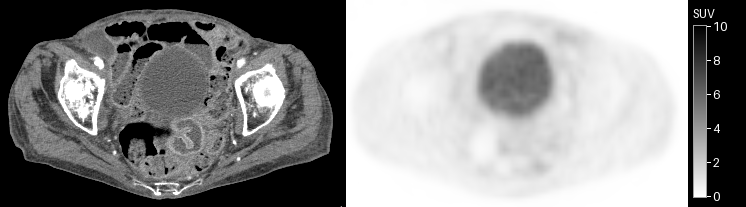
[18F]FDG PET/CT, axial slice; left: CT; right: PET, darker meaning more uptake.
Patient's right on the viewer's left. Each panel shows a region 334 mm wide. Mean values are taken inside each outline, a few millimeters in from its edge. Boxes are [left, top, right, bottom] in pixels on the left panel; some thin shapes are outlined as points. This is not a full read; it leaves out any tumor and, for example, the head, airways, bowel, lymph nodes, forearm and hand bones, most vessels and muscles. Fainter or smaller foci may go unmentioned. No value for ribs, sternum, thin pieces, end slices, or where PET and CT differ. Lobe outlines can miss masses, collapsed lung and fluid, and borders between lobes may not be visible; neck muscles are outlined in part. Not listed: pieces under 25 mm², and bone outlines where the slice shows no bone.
Pelvis.
Anatomy and uptake:
- Left external iliac or femoral artery: [236, 57, 246, 67]
- Right external iliac or femoral artery: [93, 57, 102, 67]
- Left external iliac or femoral vein: [232, 66, 240, 76]
- Left gluteus maximus: outline 316,120 319,132 305,147 232,175 218,175 221,169 238,162 255,149 288,139; mean SUV 0.7
- Right gluteus maximus: outline 30,126 75,143 90,156 117,169 125,179 39,152 30,141; mean SUV 0.6
- Left gluteus medius: [286, 73, 319, 132]; mean SUV 0.7
- Right gluteus medius: [19, 66, 55, 128]; mean SUV 0.7
- Left gluteus minimus: outline 295,68 300,71 299,99 288,116 277,127 269,130 267,126 289,96; mean SUV 0.9
- Right gluteus minimus: outline 44,60 48,62 46,84 49,93 65,113 68,119 66,122 50,110 36,87 35,79; mean SUV 0.7
- Left iliopsoas muscle: [247, 48, 282, 70]; mean SUV 0.7
- Right iliopsoas muscle: [55, 46, 91, 70]
- Left iliac bone and acetabulum: [235, 65, 285, 136]; mean SUV 0.6
- Right pelvic bone: [58, 60, 105, 135]; mean SUV 0.6
- Sacrum: [143, 182, 189, 195]
There is increased uptake at [133, 44, 205, 116] (SUV up to 6.4 here).